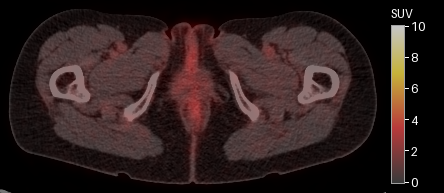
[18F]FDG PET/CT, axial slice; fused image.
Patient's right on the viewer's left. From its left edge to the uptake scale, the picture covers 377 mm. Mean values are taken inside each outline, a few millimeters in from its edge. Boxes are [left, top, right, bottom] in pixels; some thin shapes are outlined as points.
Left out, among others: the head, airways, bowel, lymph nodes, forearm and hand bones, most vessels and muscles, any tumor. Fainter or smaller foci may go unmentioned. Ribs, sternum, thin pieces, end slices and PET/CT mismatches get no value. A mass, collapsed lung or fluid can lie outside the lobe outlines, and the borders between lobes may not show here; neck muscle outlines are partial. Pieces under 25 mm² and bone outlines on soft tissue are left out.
Pelvic level.
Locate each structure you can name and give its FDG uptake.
The left gluteus maximus is at [226, 106, 333, 160], SUVmean 0.6. Right gluteus maximus, [53, 106, 159, 156], SUVmean 0.6. The left inferior pubic (ischiopubic) ramus and ischium are at outline 230,71 236,75 242,94 258,109 258,117 255,120 240,108 231,87 228,73. The right inferior pubic (ischiopubic) ramus and ischium are at outline 156,72 158,76 155,88 144,111 132,120 126,119 123,111 143,96 148,81. Left femur [298, 65, 339, 104]: SUVmean 0.7. The right femur is at [49, 65, 89, 102], SUVmean 0.8.